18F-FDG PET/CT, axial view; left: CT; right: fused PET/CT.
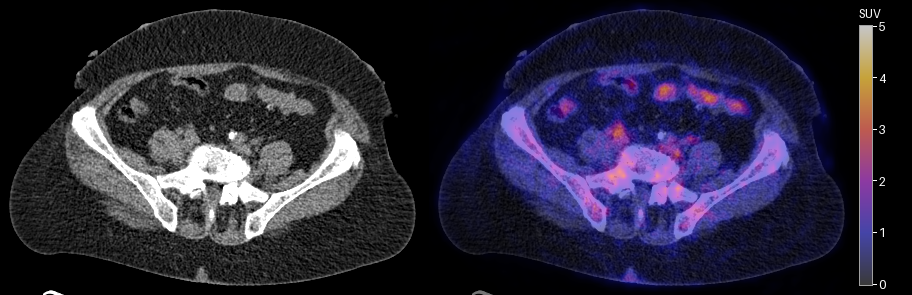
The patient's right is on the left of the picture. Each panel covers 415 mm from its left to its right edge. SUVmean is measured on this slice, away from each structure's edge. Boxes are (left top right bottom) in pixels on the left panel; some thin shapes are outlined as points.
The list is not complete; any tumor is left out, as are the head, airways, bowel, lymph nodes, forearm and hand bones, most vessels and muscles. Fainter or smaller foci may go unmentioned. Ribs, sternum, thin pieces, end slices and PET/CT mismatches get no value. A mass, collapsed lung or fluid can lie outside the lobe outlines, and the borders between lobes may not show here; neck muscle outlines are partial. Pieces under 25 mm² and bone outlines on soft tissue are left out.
The slice passes through the pelvis.
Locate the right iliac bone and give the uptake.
Outline 85,106 95,109 99,130 116,155 130,168 153,177 164,198 175,206 176,225 173,230 168,230 154,215 154,209 144,194 124,172 77,133 73,116; mean SUV 1.6.
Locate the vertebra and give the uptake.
At (194 145 246 179) and (191 191 198 196) and (221 194 233 204); mean SUV 1.4.
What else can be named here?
Right gluteus maximus: (100 200 153 230); mean SUV 0.5
Right iliac vein: (182 137 193 148)
Left psoas muscle: (257 142 290 176); mean SUV 1.0
Right psoas muscle: (150 129 183 159); mean SUV 1.1
Sacrum: (157 163 267 202); mean SUV 2.0
Right iliacus muscle: (113 143 158 171); mean SUV 0.9
Right iliac artery: (185 129 195 139)
Left iliac artery: (230 132 246 141)
Left paraspinal muscles: (216 209 241 242); mean SUV 0.7
Left iliacus muscle: outline 328,139 332,140 332,150 309,178 289,187 276,187 279,180 315,162; mean SUV 0.8
Left iliac bone: outline 334,131 344,131 352,137 360,157 357,165 290,199 267,220 263,232 247,239 245,223 248,214 260,209 276,192 300,185 318,171 333,150; mean SUV 1.5
Left gluteus medius: outline 350,169 357,171 357,181 343,201 287,227 271,227 274,217 294,200; mean SUV 0.9
Right gluteus medius: outline 71,142 86,146 123,177 146,199 149,210 136,210 80,181 67,161 67,146; mean SUV 0.9
Left iliac vein: (233 142 250 155)
Right paraspinal muscles: (179 200 206 236); mean SUV 0.7